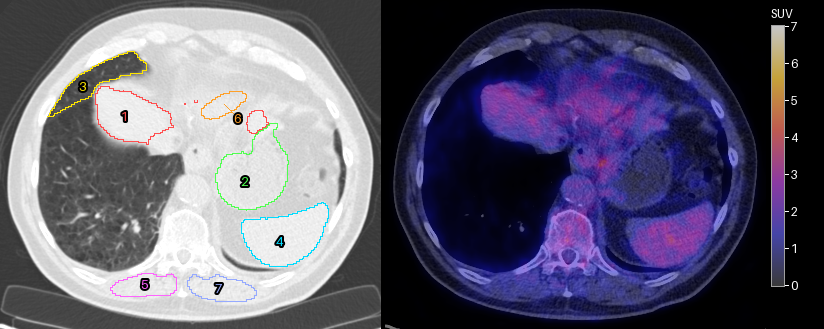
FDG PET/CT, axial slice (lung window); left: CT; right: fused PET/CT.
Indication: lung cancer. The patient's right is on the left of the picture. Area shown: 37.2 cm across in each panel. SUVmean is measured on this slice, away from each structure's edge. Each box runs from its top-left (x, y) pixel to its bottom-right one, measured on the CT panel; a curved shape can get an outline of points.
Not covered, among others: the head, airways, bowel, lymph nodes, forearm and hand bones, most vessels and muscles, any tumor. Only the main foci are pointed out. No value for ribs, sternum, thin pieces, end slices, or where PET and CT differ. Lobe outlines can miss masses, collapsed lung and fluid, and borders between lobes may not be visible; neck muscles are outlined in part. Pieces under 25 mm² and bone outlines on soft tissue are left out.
Lower chest and upper abdomen.
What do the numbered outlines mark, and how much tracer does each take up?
1: liver, SUVmean 2.2
2: stomach, SUVmean 0.9
3: right middle lobe, SUVmean 0.5
4: spleen, SUVmean 2.4
5: right deep back muscles, SUVmean 1.3
6: right ventricle
7: left deep back muscles, SUVmean 1.0
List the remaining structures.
Left lower lobe: (334, 130) to (345, 198) and (223, 253) to (263, 270)
Right lower lobe: (37, 97) to (183, 272); SUVmean 0.4
Aorta: (175, 174) to (210, 206); SUVmean 1.8
Inferior vena cava: (149, 128) to (177, 153); SUVmean 1.6
Vertebrae (parts of two levels): (157, 210) to (210, 275) and (180, 291) to (185, 296); SUVmean 2.3
Right ribs: (87, 49) to (105, 64) and (40, 96) to (54, 122) and (32, 160) to (37, 186) and (40, 222) to (53, 246) and (127, 245) to (162, 273) and (74, 268) to (103, 283)
Left ribs: (289, 63) to (303, 78) and (326, 99) to (337, 116) and (343, 148) to (351, 164) and (329, 203) to (342, 230) and (206, 247) to (233, 275) and (260, 271) to (293, 286)